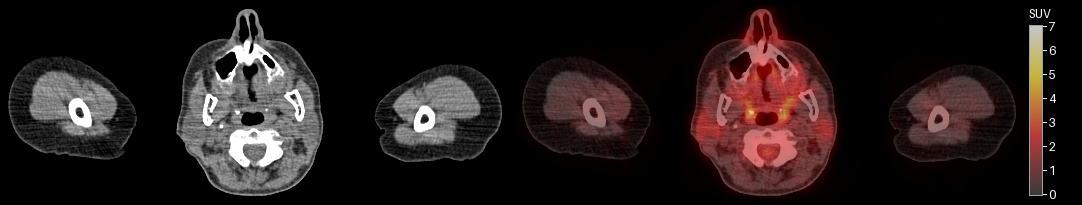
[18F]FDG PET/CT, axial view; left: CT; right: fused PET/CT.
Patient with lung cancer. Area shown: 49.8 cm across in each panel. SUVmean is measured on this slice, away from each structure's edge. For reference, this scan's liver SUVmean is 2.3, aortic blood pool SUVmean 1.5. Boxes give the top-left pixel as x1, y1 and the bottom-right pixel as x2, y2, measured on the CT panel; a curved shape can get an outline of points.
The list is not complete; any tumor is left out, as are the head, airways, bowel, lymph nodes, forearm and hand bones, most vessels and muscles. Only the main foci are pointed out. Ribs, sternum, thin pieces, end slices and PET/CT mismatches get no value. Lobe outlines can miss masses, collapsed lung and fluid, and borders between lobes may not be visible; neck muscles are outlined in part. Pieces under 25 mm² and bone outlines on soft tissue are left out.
Level of the upper cervical spine.
[{"structure": "left humerus", "location": "x1=414 y1=105 x2=434 y2=132", "uptake": "SUVmean 0.8"}, {"structure": "right humerus", "location": "x1=69 y1=98 x2=91 y2=127", "uptake": "SUVmean 0.8"}, {"structure": "cervical vertebra", "location": "x1=228 y1=130 x2=281 y2=167", "uptake": "SUVmean 1.9"}]
Focal uptake at the level of the upper neck, left of the midline, in front of the spine, at x1=265 y1=97 x2=279 y2=120: peak SUV 4.3 in this picture. Focal uptake at the level of the upper neck, right of the midline, in front of the spine, at x1=231 y1=100 x2=242 y2=118: peak SUV 4.0 in this picture.